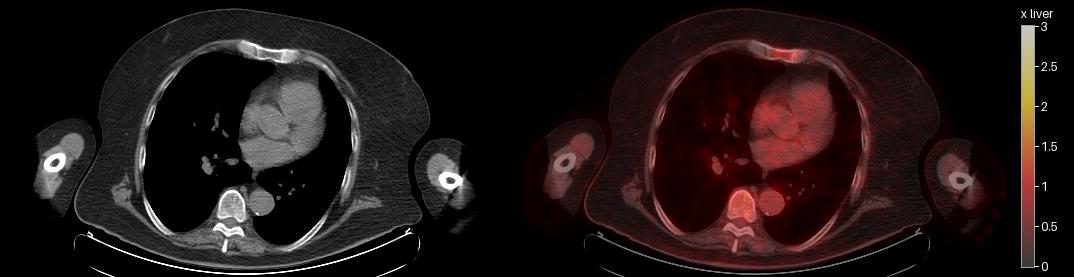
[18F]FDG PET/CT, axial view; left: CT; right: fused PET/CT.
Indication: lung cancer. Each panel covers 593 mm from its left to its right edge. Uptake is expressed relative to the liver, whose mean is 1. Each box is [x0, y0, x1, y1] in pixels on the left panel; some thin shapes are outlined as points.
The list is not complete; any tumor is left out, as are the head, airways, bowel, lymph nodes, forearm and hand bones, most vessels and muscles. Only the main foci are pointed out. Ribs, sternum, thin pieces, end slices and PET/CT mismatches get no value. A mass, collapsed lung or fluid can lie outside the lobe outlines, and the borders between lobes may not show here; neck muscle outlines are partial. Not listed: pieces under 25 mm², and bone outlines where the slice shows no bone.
Chest.
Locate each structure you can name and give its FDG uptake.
| Structure | Location | Uptake |
|---|---|---|
| left lower lobe | [254, 154, 348, 244] | mean uptake 0.2 times the liver's |
| right lower lobe | [145, 128, 250, 231] | mean uptake 0.2 times the liver's |
| right middle lobe | [150, 58, 272, 148] | mean uptake 0.2 times the liver's |
| left upper lobe | [308, 76, 350, 157] | mean uptake 0.2 times the liver's |
| right upper lobe | outline 212,53 234,55 253,62 271,64 273,67 254,72 229,58 199,57 | - |
| myocardium | [292, 119, 320, 149] | - |
| left atrium | [242, 134, 294, 167] | mean uptake 0.8 times the liver's |
| right atrium | [241, 93, 260, 129] | mean uptake 0.8 times the liver's |
| right ventricle | [277, 82, 320, 121] | mean uptake 0.7 times the liver's |
| aorta | [249, 188, 275, 216] and [259, 105, 282, 129] | mean uptake 0.8 times the liver's |
| left deep back muscles | [230, 237, 260, 253] | mean uptake 0.4 times the liver's |
| right deep back muscles | [195, 233, 222, 246] | - |
| left humerus | [439, 172, 461, 188] | mean uptake 0.2 times the liver's |
| right humerus | [44, 153, 65, 172] | mean uptake 0.2 times the liver's |
| sternum | [255, 45, 286, 62] | - |
| vertebrae (parts of two levels) | [217, 191, 244, 221] and [213, 223, 243, 235] and [222, 240, 226, 251] | mean uptake 1.2 times the liver's |
| right ribs | [162, 72, 175, 88] and [146, 106, 154, 124] and [139, 147, 144, 169] and [144, 200, 172, 234] | - |
| left ribs | [347, 102, 355, 118] and [351, 133, 356, 150] and [341, 169, 349, 191] and outline 324,216 323,223 306,241 290,250 281,250 302,238 | - |